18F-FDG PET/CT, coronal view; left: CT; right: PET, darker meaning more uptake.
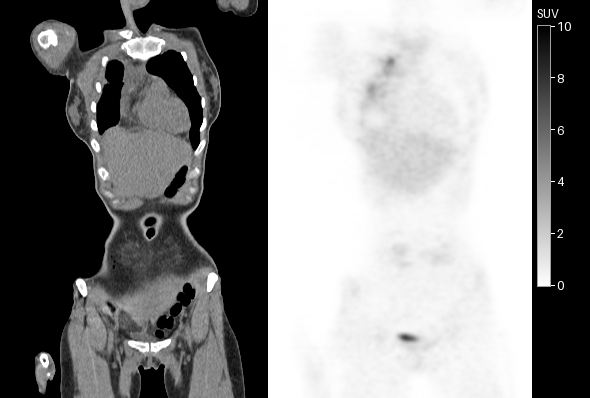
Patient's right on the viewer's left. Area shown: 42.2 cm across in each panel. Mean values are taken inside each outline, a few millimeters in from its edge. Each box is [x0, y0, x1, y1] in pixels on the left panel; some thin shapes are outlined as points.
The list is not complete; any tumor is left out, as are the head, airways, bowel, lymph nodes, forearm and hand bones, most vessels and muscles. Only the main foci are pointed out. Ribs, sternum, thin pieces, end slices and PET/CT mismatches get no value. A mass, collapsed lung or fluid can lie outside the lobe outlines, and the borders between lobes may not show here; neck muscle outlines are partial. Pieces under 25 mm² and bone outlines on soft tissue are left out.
The plane lies in the front part of the trunk.
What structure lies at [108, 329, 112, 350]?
Right external iliac or femoral artery.
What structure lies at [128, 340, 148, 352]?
Right pubic bone.
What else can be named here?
Right clavicle: [121, 32, 131, 38]
Right ventricle: [138, 79, 179, 132]; SUVmean 0.9, below the liver
Right iliopsoas: [88, 302, 107, 350]; SUVmean 0.6
Sternum: [125, 36, 161, 59]
Left ventricle: [173, 103, 187, 127]
Left pubic bone near the pubic tubercle: [151, 340, 169, 352]; SUVmean 1.3
Myocardium: [166, 98, 190, 130]
Right humerus: [37, 30, 56, 48]; SUVmean 0.1
Left upper lobe: outline 168,51 180,54 200,98 201,123 198,128 198,144 195,147 190,140 192,124 185,101 161,76 152,74 147,70 147,64 151,58 161,56; SUVmean 0.4, well below the liver
Left ilium: [207, 272, 216, 290]; SUVmean 0.9
Right upper lobe: [101, 60, 123, 97]; no mean, as the focus overlaps it
Left ribs: [181, 53, 186, 59] and [193, 77, 196, 85] and [201, 98, 203, 108] and [199, 118, 205, 130] and [195, 141, 204, 153]
Right ribs: [102, 58, 107, 65] and [96, 83, 99, 91] and [91, 103, 94, 112] and [91, 122, 97, 130] and [91, 141, 98, 149] and [98, 167, 107, 179]
Left femoral vein: [183, 332, 186, 339]
Liver: [101, 126, 190, 196]; SUVmean 1.7
Left iliopsoas: [191, 289, 207, 341]; SUVmean 0.5
Left external iliac or femoral artery: [185, 325, 190, 344]
Right ilium: [76, 280, 86, 296]; SUVmean 0.7
Right middle lobe: [96, 92, 119, 132]; SUVmean 1.1, below the liver
A focus of increased uptake lies at the edge of the right upper lobe, at [115, 56, 126, 76]; peak SUV 4.9 in this picture. Focal uptake at the edge of the right upper lobe, at [99, 83, 111, 98]: peak SUV 3.8 in this picture.
There is increased uptake at [131, 334, 147, 341] (peak SUV 7.5 in this picture).